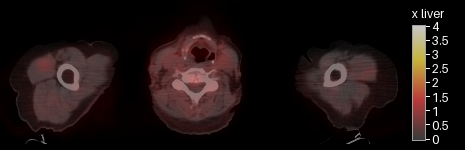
FDG PET/CT, axial view; fused image.
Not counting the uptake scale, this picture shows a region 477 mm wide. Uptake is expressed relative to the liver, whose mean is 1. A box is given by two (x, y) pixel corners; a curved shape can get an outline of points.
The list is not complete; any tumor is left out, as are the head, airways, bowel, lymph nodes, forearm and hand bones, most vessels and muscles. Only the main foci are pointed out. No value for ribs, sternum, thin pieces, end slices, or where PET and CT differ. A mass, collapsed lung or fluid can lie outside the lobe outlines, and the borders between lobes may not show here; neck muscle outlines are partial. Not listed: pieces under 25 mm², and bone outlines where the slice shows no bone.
The slice passes through the middle of the neck.
Structures:
Left paraspinal muscles (part): (202, 101)-(212, 110)
Right paraspinal muscles (part): (175, 102)-(184, 110)
Left humerus: (324, 64)-(346, 86); about 0.2 x liver
Right humerus: (57, 63)-(78, 89); about 0.3 x liver
Cervical vertebrae (parts of two levels): (173, 68)-(219, 102) and (174, 80)-(185, 86); about 0.7 x liver